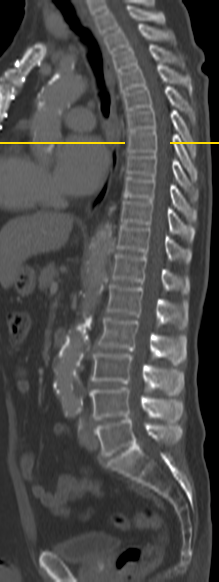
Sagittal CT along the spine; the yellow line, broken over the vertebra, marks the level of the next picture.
The line runs through the body of T7.
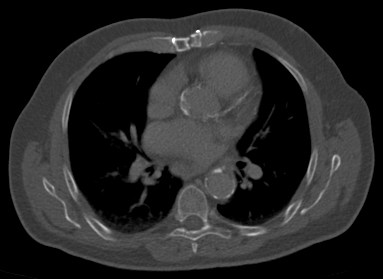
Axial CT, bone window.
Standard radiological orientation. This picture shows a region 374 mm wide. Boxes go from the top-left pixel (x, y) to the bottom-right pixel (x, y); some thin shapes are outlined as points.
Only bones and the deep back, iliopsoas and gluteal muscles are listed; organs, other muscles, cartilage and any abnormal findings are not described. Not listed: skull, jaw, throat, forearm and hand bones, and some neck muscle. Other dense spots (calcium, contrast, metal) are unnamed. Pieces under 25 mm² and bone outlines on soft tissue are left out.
[{"structure": "part of T6", "location": "(191, 242) to (196, 252)"}, {"structure": "T7", "location": "outline (190, 185) (204, 194) (209, 207) (207, 223) (229, 230) (229, 238) (216, 233) (206, 233) (196, 239) (182, 235) (160, 238) (176, 228) (195, 231) (203, 226) (203, 220) (195, 213) (182, 221) (176, 216) (180, 193)"}, {"structure": "left rib 4", "location": "(277, 57) to (307, 93)"}, {"structure": "left rib 5", "location": "(307, 150) to (316, 186)"}, {"structure": "left rib 6", "location": "(280, 200) to (299, 226)"}, {"structure": "left rib 7", "location": "(235, 225) to (264, 235) and (211, 211) to (216, 218)"}, {"structure": "right rib 5", "location": "(62, 93) to (72, 130)"}, {"structure": "right rib 6", "location": "(63, 167) to (78, 203)"}, {"structure": "right rib 7", "location": "(86, 217) to (115, 239)"}, {"structure": "sternum", "location": "(172, 30) to (203, 51)"}, {"structure": "left scapula", "location": "(301, 154) to (340, 213)"}, {"structure": "right scapula", "location": "(43, 178) to (79, 226)"}, {"structure": "left paraspinal muscles", "location": "(200, 237) to (235, 253)"}, {"structure": "right paraspinal muscles", "location": "(151, 237) to (189, 256)"}]